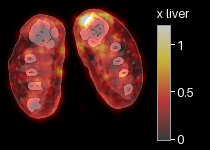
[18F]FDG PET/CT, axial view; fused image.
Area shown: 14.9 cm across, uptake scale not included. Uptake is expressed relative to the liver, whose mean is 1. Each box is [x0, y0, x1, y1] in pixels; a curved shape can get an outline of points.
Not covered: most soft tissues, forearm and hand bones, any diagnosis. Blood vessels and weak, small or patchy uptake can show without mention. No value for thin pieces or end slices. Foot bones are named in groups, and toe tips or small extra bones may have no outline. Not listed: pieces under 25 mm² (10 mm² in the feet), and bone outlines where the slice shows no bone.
Ankle or foot level.
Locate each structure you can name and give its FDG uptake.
[{"structure": "left metatarsal bones", "location": "[82, 13, 108, 46] and [109, 42, 121, 52] and [112, 56, 124, 66] and [123, 84, 133, 95] and [119, 68, 128, 76]", "uptake": "mean uptake 0.2 times the liver's outside the focus"}, {"structure": "right metatarsal bones", "location": "[28, 19, 56, 47] and [26, 97, 38, 110] and [23, 53, 35, 63] and [28, 81, 41, 90] and [26, 68, 36, 76]", "uptake": "mean uptake 0.1 times the liver's"}]
A focus of increased uptake lies at the edge of the left metatarsal bones, at [79, 14, 92, 25]; peak over 1.2 x liver, where the scale ends. Blood vessels and other physiologic uptake can look like this, as can disease.